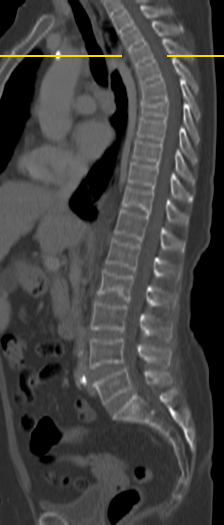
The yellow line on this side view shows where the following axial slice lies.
Level: T4.
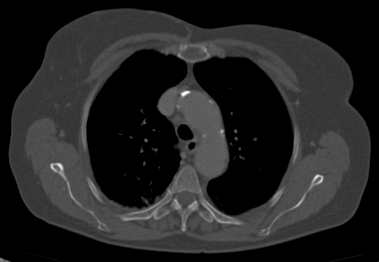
Axial CT, bone window.
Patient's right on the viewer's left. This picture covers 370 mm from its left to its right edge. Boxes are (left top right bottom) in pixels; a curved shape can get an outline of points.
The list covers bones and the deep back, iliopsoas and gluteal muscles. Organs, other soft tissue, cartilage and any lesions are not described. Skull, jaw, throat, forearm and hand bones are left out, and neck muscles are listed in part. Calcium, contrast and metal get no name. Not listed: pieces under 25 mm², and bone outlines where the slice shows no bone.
T4 vertebra at (173 166 199 193) and (180 208 195 230). The part of T5 is at (154 208 169 219) and (199 211 212 221) and (171 199 181 208) and (188 202 198 208). The left 3rd rib is at (293 128 298 162). Left 4th rib: (270 189 281 207). Left 5th rib: outline 201,191 203,198 214,209 225,216 240,221 241,224 220,222 214,218 199,201 198,195. Right 3rd rib: (82 95 92 148). The right 4th rib is at (88 179 102 202). The right 5th rib is at outline 169,189 172,191 170,200 149,218 120,218 131,212 142,211 153,206 166,196. The sternum is at (178 44 209 61). The left scapula is at outline 316,174 323,177 322,181 306,194 298,206 280,215 271,225 269,232 263,234 261,231 268,227 278,215 299,201. Right scapula: outline 55,162 62,164 75,199 84,208 90,209 106,226 105,228 99,228 94,216 71,198 64,179 50,167 50,164. The left deep back muscles are at (188 216 213 231). Right deep back muscles: (153 214 179 230).